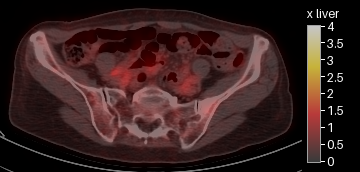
18F-FDG PET/CT, transverse slice; fused image.
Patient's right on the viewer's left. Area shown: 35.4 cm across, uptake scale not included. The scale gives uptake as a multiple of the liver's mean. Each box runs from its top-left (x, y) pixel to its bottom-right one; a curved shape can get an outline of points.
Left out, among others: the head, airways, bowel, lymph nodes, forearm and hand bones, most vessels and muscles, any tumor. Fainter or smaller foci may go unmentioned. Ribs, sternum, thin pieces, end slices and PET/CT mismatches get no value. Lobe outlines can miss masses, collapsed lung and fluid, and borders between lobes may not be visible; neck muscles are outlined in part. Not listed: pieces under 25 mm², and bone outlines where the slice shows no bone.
The slice passes through the pelvis.
| Structure | Location | Uptake |
|---|---|---|
| left iliac artery | (190, 77) to (194, 82) | - |
| right iliac artery | (103, 63) to (127, 80) | - |
| left iliac vein | (176, 85) to (197, 95) | - |
| right iliac vein | (110, 75) to (124, 84) | - |
| left deep back muscles | (152, 140) to (174, 148) | - |
| right deep back muscles | (118, 133) to (140, 146) | - |
| left gluteus maximus | outline (236, 115) (244, 116) (239, 126) (207, 144) (199, 144) (211, 128) | mean uptake 0.3 times the liver's |
| right gluteus maximus | outline (60, 106) (82, 117) (91, 127) (96, 139) (86, 136) (65, 121) (57, 111) | mean uptake 0.3 times the liver's |
| left gluteus medius | outline (269, 62) (274, 64) (276, 72) (271, 90) (253, 106) (236, 111) (212, 124) (219, 107) (233, 95) (255, 84) (263, 76) | mean uptake 0.2 times the liver's |
| right gluteus medius | outline (32, 63) (38, 64) (68, 86) (84, 102) (88, 113) (80, 113) (40, 84) (31, 73) | mean uptake 0.3 times the liver's |
| left iliacus | outline (244, 66) (244, 74) (237, 82) (216, 94) (205, 94) (218, 80) (235, 74) | - |
| left psoas | (191, 60) to (208, 84) | mean uptake 0.4 times the liver's |
| right psoas | (95, 54) to (115, 75) | mean uptake 0.4 times the liver's |
| right iliacus | outline (60, 62) (84, 73) (95, 83) (90, 85) (75, 79) (62, 68) | - |
| left ilium | outline (255, 35) (268, 42) (260, 56) (257, 77) (221, 101) (200, 137) (189, 147) (183, 148) (180, 137) (188, 123) (197, 121) (200, 117) (197, 113) (198, 102) (223, 93) (244, 75) (252, 56) | mean uptake 0.5 times the liver's |
| right ilium | outline (38, 31) (44, 34) (54, 60) (67, 74) (85, 86) (102, 89) (106, 108) (113, 117) (112, 126) (115, 132) (111, 141) (106, 140) (94, 127) (83, 95) (69, 81) (37, 59) (30, 37) | mean uptake 0.6 times the liver's |
| sacrum | outline (105, 89) (120, 91) (126, 104) (145, 110) (163, 111) (177, 103) (195, 102) (196, 113) (178, 121) (178, 132) (170, 129) (166, 137) (148, 136) (145, 143) (142, 136) (130, 133) (125, 126) (118, 126) (118, 115) (107, 103) | mean uptake 0.5 times the liver's |
| vertebra | (132, 86) to (177, 110) | - |